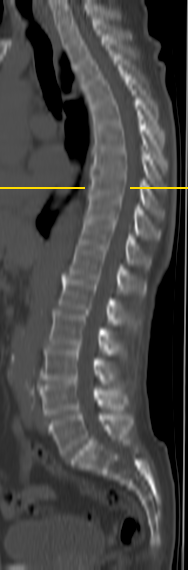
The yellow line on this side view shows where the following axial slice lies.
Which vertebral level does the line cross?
Level: T9.
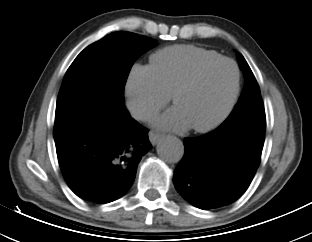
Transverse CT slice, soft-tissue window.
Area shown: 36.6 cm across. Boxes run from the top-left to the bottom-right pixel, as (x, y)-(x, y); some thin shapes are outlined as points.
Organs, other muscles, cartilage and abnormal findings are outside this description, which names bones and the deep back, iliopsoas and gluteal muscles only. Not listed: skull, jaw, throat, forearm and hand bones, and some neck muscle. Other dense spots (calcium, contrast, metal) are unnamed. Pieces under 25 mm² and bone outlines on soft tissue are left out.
| Structure | Location |
|---|---|
| part of T8 | (146, 213)-(151, 223) |
| T9 vertebra | (124, 159)-(178, 214) |
| left 5th rib | (244, 55)-(262, 84) |
| left 6th rib | (265, 101)-(272, 127) |
| left 7th rib | (261, 140)-(270, 164) |
| left 8th rib | outline (257, 176) (260, 178) (259, 182) (250, 196) (240, 206) (230, 211) |
| left 9th rib | (186, 206)-(209, 217) |
| right 5th rib | outline (82, 42) (84, 43) (83, 47) (65, 71) (59, 73) (67, 57) |
| right 6th rib | (47, 99)-(54, 126) |
| right 7th rib | (48, 141)-(58, 171) |
| right 8th rib | (63, 188)-(87, 210) |
| right 9th rib | (102, 199)-(125, 210) |
| sternum | (160, 29)-(176, 39) |
| right scapula | (27, 161)-(46, 180) |
| left deep back muscles | (154, 211)-(192, 225) |
| right deep back muscles | (113, 208)-(145, 222) |